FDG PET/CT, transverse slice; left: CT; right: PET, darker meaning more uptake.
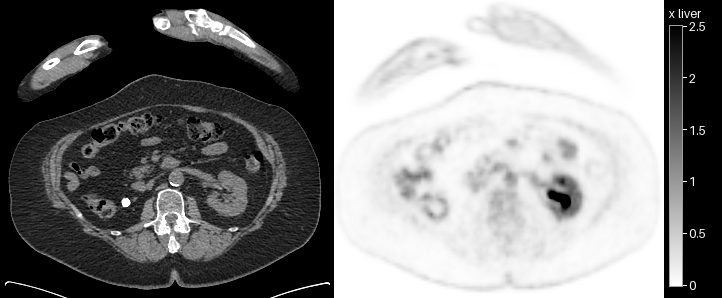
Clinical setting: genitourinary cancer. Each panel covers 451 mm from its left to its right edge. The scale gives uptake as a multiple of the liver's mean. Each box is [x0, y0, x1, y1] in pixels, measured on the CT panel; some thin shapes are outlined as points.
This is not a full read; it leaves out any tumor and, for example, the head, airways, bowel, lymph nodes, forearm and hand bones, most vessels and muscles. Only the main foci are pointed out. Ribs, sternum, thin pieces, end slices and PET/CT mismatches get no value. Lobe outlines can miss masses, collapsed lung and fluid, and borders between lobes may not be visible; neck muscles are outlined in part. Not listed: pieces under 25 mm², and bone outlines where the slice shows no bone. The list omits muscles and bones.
Abdominal level.
Left kidney [206, 172, 247, 216]: mean uptake 1.6 times the liver's. Pancreas at [132, 167, 149, 178]. Aorta, [169, 171, 183, 186], mean uptake 0.9 times the liver's. Inferior vena cava: [146, 180, 153, 188].
Increased uptake in or close to the left kidney lies at [214, 190, 236, 209] and [227, 179, 229, 183]; highest among them: peak above 2.5 times the liver's mean, the top of the scale.